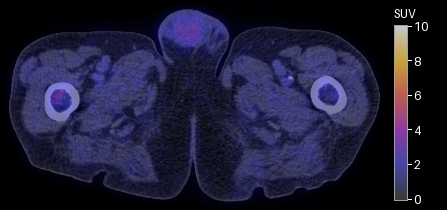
PET/CT with FDG, transverse slice; fused image.
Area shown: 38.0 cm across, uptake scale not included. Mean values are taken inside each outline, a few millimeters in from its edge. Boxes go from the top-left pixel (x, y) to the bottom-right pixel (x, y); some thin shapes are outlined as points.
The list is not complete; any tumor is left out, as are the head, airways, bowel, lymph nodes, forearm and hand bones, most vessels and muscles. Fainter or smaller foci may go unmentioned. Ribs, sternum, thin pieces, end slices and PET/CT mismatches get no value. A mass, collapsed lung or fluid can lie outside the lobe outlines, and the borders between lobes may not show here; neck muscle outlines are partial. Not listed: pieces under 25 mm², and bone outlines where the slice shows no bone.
Upper thighs.
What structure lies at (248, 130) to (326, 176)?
Left gluteus maximus, mean SUV 1.0.
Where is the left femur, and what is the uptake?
At (311, 76) to (346, 114); mean SUV 1.6.
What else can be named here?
Right gluteus maximus: (62, 136) to (149, 175); mean SUV 0.9
Right femur: (44, 82) to (79, 121); mean SUV 2.0